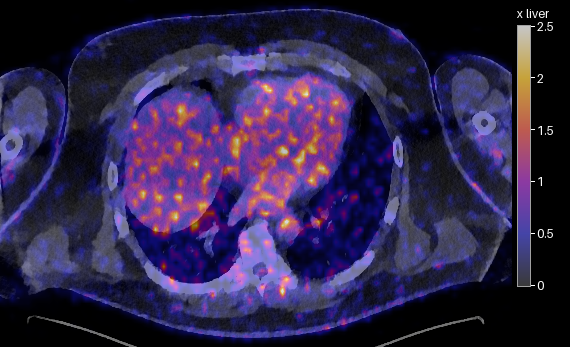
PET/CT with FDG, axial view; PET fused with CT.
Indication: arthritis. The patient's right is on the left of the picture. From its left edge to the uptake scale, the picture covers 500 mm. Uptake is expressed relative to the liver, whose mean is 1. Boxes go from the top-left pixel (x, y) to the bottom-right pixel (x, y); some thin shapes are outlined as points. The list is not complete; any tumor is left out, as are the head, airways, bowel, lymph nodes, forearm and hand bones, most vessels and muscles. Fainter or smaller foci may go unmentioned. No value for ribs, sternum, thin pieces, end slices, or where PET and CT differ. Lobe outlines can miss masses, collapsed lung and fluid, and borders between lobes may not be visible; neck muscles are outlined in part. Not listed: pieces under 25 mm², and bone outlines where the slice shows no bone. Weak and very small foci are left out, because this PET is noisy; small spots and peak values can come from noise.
Level of the lung bases and upper abdomen.
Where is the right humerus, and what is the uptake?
At (0, 131) to (22, 159); about 0.3 x liver.
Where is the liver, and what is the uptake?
At (126, 89) to (221, 231); here 1.0 times the whole liver's mean.
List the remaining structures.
Right ribs: (135, 73) to (165, 103) and (107, 162) to (116, 189) and (115, 212) to (126, 235) and outline (238, 258) (241, 271) (222, 288) (209, 292) (171, 291) (152, 280) (144, 268) (148, 263) (178, 283) (204, 284) (224, 275)
Aorta: (276, 215) to (300, 239); about 1.4 x liver
Lower lobe of the right lung: (129, 191) to (246, 283); about 0.5 x liver
Lower lobe of the left lung: (287, 172) to (390, 276); about 0.5 x liver
Sternum: (232, 54) to (266, 73)
Left ventricle: (277, 90) to (342, 181); about 1.2 x liver
Left humerus: (473, 111) to (496, 134); about 0.3 x liver
Left atrium: (243, 162) to (302, 208); about 1.2 x liver
Middle lobe of the right lung: (146, 89) to (158, 97)
Left paraspinal muscles: (266, 286) to (310, 305); about 0.6 x liver
Upper lobe of the left lung: (328, 95) to (392, 185); about 0.3 x liver
Heart muscle: outline (317, 81) (330, 81) (344, 90) (350, 102) (350, 123) (336, 168) (327, 180) (309, 188) (303, 182) (323, 168) (337, 138) (343, 115) (340, 96) (330, 89) (315, 91) (303, 104) (296, 129) (276, 158) (271, 147) (295, 96); about 0.9 x liver
Left ribs: (330, 63) to (349, 76) and (394, 136) to (402, 166) and (385, 196) to (397, 223) and outline (369, 252) (373, 252) (373, 257) (359, 274) (345, 282) (331, 283) and (277, 256) to (297, 281)
Vertebrae (parts of two levels): outline (262, 224) (274, 243) (275, 269) (279, 274) (291, 277) (297, 285) (285, 288) (274, 280) (249, 282) (227, 293) (224, 291) (227, 284) (244, 271) (239, 246) (241, 235) (250, 227) and (258, 286) to (264, 294); about 0.7 x liver
Right atrium: (217, 126) to (268, 180); about 1.1 x liver
Right ventricle: (234, 75) to (317, 149); about 1.0 x liver
Right paraspinal muscles: (209, 287) to (257, 308); about 0.4 x liver